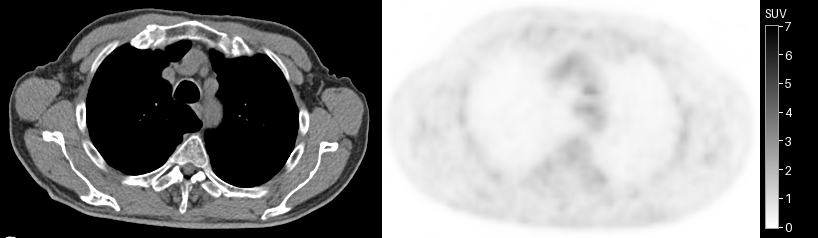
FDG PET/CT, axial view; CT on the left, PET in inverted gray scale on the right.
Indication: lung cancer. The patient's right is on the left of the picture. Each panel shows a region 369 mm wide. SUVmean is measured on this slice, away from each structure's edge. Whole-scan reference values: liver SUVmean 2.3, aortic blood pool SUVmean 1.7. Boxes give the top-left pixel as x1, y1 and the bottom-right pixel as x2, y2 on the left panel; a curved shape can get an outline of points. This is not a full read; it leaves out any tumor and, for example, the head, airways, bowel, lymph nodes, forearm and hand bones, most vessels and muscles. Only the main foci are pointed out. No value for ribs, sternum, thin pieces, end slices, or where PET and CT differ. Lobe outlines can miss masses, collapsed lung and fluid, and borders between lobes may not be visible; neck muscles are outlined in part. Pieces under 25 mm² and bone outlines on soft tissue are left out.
The slice passes through the chest.
Left lower lobe, x1=206 y1=136 x2=288 y2=186, SUVmean 0.4, well below the liver. Left upper lobe, x1=206 y1=53 x2=297 y2=153, SUVmean 0.3, well below the liver. Right upper lobe x1=87 y1=42 x2=200 y2=173: SUVmean 0.3, well below the liver. Left deep back muscles, x1=190 y1=187 x2=212 y2=206, SUVmean 0.7. The right deep back muscles are at x1=155 y1=185 x2=180 y2=206, SUVmean 0.9. Left scapula: outline 323,141 335,142 336,149 321,154 318,166 308,181 287,199 286,211 263,218 265,210 276,207 308,178 316,165 319,147. Right scapula, outline 45,131 62,134 66,153 75,169 99,191 114,198 118,209 82,198 89,191 87,184 72,168 61,146 44,139, SUVmean 0.9. Sternum: x1=158 y1=21 x2=229 y2=49. The vertebrae (parts of two levels) are at x1=173 y1=136 x2=206 y2=166 and x1=153 y1=167 x2=182 y2=190 and x1=192 y1=171 x2=205 y2=181 and x1=203 y1=182 x2=220 y2=195 and x1=180 y1=185 x2=191 y2=212, SUVmean 1.5. Right ribs at x1=92 y1=45 x2=115 y2=72 and x1=76 y1=104 x2=85 y2=130 and x1=84 y1=144 x2=105 y2=169 and outline 171,158 173,159 172,165 151,184 143,186 139,183 127,183 130,176 150,174 164,166. Left ribs: x1=266 y1=51 x2=288 y2=80 and x1=300 y1=110 x2=308 y2=133 and x1=286 y1=145 x2=302 y2=170 and outline 207,165 219,180 229,186 259,188 265,192 259,197 228,195 207,176.